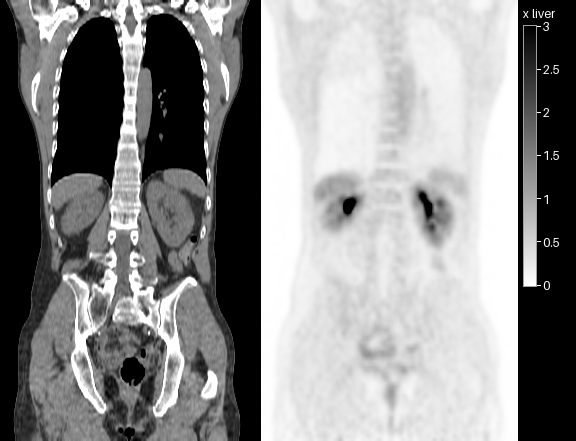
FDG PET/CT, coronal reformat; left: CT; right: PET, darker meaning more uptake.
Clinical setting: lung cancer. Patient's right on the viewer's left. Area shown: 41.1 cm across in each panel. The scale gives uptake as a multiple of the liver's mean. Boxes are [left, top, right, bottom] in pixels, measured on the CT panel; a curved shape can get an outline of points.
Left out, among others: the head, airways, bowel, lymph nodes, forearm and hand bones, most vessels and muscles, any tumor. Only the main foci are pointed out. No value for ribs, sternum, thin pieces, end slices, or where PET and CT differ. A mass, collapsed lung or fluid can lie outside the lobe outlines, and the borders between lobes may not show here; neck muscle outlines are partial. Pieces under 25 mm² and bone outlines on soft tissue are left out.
The plane lies in the back part of the trunk.
On this slice:
Left kidney: [146, 181, 194, 246]; mean uptake 1.4 times the liver's
Right kidney: [62, 191, 102, 234]; mean uptake 2.3 times the liver's
Liver: [52, 175, 102, 209]; mean uptake on this slice 1.0 times the whole liver's mean
Left lower lobe: [142, 72, 205, 180]; mean uptake 0.2 times the liver's
Right lower lobe: [51, 72, 123, 184]; mean uptake 0.2 times the liver's
Left upper lobe: [144, 16, 202, 83]; mean uptake 0.2 times the liver's
Right upper lobe: [61, 19, 121, 83]; mean uptake 0.2 times the liver's
Spleen: [163, 169, 205, 196]; mean uptake 0.7 times the liver's
Aorta: [136, 69, 152, 140]; mean uptake 0.8 times the liver's
Left gluteus maximus: [210, 350, 224, 371]
Right gluteus maximus: [31, 332, 58, 434]; mean uptake 0.4 times the liver's
Left gluteus medius: [177, 288, 222, 362]; mean uptake 0.3 times the liver's
Right gluteus medius: [42, 281, 72, 346]; mean uptake 0.4 times the liver's
Left gluteus minimus: [185, 347, 189, 352]
Left psoas: [141, 210, 157, 271]; mean uptake 0.3 times the liver's
Left iliacus: [166, 288, 171, 293]
Right psoas: [89, 206, 107, 249]; mean uptake 0.5 times the liver's
Left hip bone: outline 185,278 194,278 196,284 194,287 190,287 189,290 184,290 175,303 175,327 178,346 184,360 184,368 181,372 173,406 168,406 162,415 154,415 154,403 159,399 163,387 168,349 166,341 158,334 161,321 160,303 165,297 173,294; mean uptake 0.4 times the liver's
Right hip bone: outline 62,275 75,275 76,278 84,281 88,288 85,309 90,322 91,334 87,335 84,343 96,393 105,403 104,412 97,412 94,403 87,396 84,396 72,371 71,353 75,349 76,303 75,294 70,285 67,284 67,281 63,280; mean uptake 0.5 times the liver's
Sacrum: [113, 288, 159, 331] and [87, 285, 112, 331]; mean uptake 0.5 times the liver's
Left clavicle: [171, 0, 182, 8]
Right clavicle: [76, 0, 88, 8]
Left femur: [201, 372, 216, 399]
Left humerus: [204, 0, 230, 15]; mean uptake 0.1 times the liver's
Right humerus: [29, 0, 57, 21]; mean uptake 0.2 times the liver's
Left scapula: outline 190,0 194,0 199,6 204,3 209,13 214,13 215,16 222,16 220,33 215,33 214,37 200,8 197,9 197,12 186,12 187,3 and [221, 63, 228, 99]; mean uptake 0.3 times the liver's
Right scapula: [39, 6, 77, 43] and [31, 72, 39, 108]; mean uptake 0.4 times the liver's
Vertebrae (parts of 17 levels): [105, 0, 113, 2] and [117, 0, 127, 12] and [130, 0, 142, 8] and [134, 6, 148, 21] and [111, 9, 124, 21] and [121, 22, 141, 40] and [122, 41, 142, 55] and [123, 56, 140, 68] and [124, 69, 138, 83] and [124, 84, 136, 99] and [124, 100, 134, 115] and [122, 116, 134, 130] and [119, 131, 136, 146] and [115, 147, 139, 165] and [113, 166, 139, 184] and [110, 188, 140, 205] and [111, 206, 138, 227] and [108, 231, 115, 243] and [130, 231, 137, 243] and [90, 250, 115, 265] and [130, 250, 144, 265] and [100, 269, 115, 287] and [130, 269, 156, 287]; mean uptake 0.6 times the liver's
Right ribs: [102, 9, 110, 18] and [116, 25, 119, 30] and [67, 31, 76, 40] and [119, 38, 121, 46] and [60, 50, 65, 62] and [56, 69, 61, 80] and [53, 88, 58, 99] and [53, 103, 58, 115] and [53, 122, 57, 133] and [52, 141, 56, 155] and [48, 166, 51, 177] and [48, 191, 50, 202] and [50, 216, 52, 227] and [58, 241, 61, 246]
Left ribs: [149, 6, 162, 15] and [184, 22, 193, 33] and [142, 25, 145, 30] and [195, 41, 202, 52] and [143, 41, 145, 46] and [201, 59, 206, 71] and [204, 78, 208, 93] and [204, 100, 208, 112] and [204, 122, 208, 133] and [204, 141, 208, 159] and [206, 169, 209, 180] and [207, 197, 210, 209] and [201, 228, 205, 237]
Increased uptake in or close to the left kidney lies at [157, 191, 173, 221] and [168, 225, 173, 230]; highest among them: peak over 3 x liver, where the scale ends. On PET there is increased uptake at [82, 197, 96, 215], in or next to the right kidney (peak over 3 x liver, where the scale ends).